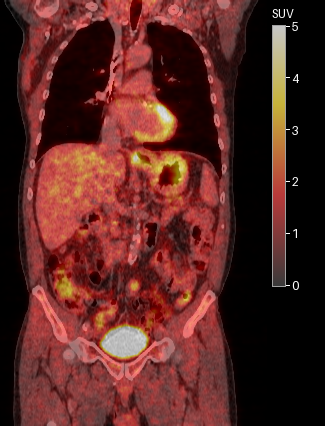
18F-FDG PET/CT, coronal slice; fused image.
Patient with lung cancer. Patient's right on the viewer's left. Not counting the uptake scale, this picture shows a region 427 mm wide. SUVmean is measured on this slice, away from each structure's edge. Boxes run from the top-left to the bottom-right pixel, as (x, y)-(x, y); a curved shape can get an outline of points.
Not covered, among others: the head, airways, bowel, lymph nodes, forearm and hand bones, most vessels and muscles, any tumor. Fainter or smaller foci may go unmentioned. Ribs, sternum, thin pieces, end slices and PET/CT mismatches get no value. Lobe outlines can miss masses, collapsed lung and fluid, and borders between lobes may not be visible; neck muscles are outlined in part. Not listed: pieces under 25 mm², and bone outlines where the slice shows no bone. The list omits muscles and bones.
The plane lies in the middle of the trunk.
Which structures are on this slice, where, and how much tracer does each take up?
| Structure | Location | Uptake |
|---|---|---|
| urinary bladder | (102, 330)-(144, 357) | peak above SUV 5, the top of the scale |
| liver | (35, 143)-(125, 249) | SUVmean 2.0 |
| left lower lobe | outline (193, 118) (204, 118) (213, 122) (220, 152) (220, 175) (212, 161) (196, 151) (191, 151) (190, 149) (151, 149) (144, 145) (144, 143) (164, 143) (174, 139) (177, 136) (179, 124) | SUVmean 0.3 |
| right lower lobe | (36, 113)-(99, 159) | SUVmean 0.3 |
| right middle lobe | (45, 92)-(102, 121) | SUVmean 0.4 |
| left upper lobe | (147, 24)-(212, 123) | SUVmean 0.4 |
| right upper lobe | (48, 21)-(113, 97) | SUVmean 0.4 |
| pancreas | (104, 218)-(119, 234) and (175, 197)-(187, 204) | - |
| spleen | (199, 163)-(217, 205) | SUVmean 1.6 |
| stomach | (139, 152)-(188, 194) | SUVmean 2.6 |
| left thyroid lobe | (142, 0)-(151, 14) | - |
| right thyroid lobe | (121, 0)-(128, 12) | - |
| myocardium | (137, 105)-(176, 140) | SUVmean 3.8 |
| left atrium | (112, 99)-(151, 132) | SUVmean 1.7 |
| right atrium | (103, 116)-(117, 132) | SUVmean 1.1 |
| left ventricle | (139, 111)-(164, 134) | SUVmean 1.9 |
| aorta | (128, 45)-(150, 68) and (128, 205)-(139, 264) | SUVmean 1.4 |
| left iliac artery | (158, 325)-(163, 331) | - |
| right iliac artery | (82, 321)-(89, 329) | - |
| left external iliac or femoral vein | (154, 328)-(162, 339) | - |
| right external iliac vein | (85, 328)-(92, 337) | - |
| inferior vena cava | (97, 128)-(120, 172) and (103, 182)-(116, 217) | SUVmean 1.4 |
| portal and splenic vein | (163, 201)-(168, 202) | - |
| pulmonary artery | (120, 71)-(150, 93) | SUVmean 1.7 |